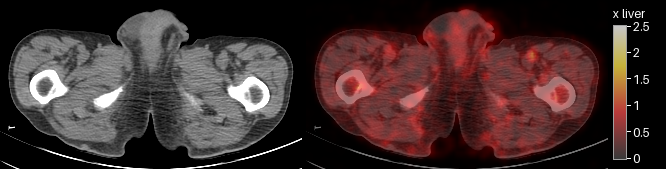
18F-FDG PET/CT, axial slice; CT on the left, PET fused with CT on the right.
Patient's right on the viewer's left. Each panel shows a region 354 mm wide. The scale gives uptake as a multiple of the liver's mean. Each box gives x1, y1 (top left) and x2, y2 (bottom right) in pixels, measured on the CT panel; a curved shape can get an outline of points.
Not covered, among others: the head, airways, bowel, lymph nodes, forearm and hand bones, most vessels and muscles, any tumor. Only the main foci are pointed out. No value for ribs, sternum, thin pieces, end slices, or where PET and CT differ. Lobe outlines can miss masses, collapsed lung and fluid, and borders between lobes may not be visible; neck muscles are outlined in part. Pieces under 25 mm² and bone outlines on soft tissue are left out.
Pelvic level.
Anatomy and uptake:
Left gluteus maximus: x1=186 y1=122 x2=246 y2=145; mean uptake 0.4 times the liver's
Right gluteus maximus: x1=51 y1=117 x2=113 y2=140; mean uptake 0.5 times the liver's
Right inferior pubic (ischiopubic) ramus and ischium: x1=94 y1=88 x2=121 y2=108
Left femur: x1=228 y1=76 x2=268 y2=111; mean uptake 0.7 times the liver's
Right femur: x1=30 y1=69 x2=67 y2=104; mean uptake 0.7 times the liver's